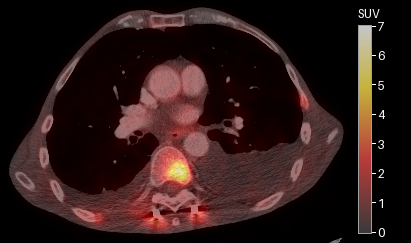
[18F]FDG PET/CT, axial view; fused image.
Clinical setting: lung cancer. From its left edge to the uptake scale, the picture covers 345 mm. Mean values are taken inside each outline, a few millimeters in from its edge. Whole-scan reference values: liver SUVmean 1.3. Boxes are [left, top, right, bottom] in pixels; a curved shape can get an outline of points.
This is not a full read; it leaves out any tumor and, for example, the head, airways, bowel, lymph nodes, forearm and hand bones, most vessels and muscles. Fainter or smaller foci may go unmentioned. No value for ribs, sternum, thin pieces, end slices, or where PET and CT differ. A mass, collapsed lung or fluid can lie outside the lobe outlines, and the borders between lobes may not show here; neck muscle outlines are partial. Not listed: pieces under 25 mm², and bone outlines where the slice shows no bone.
The slice passes through the chest.
Anatomy and uptake:
- Left lower lobe: [241, 107, 301, 151] and [215, 130, 235, 153]; SUVmean about 0.3, well below the liver
- Right lower lobe: [47, 133, 152, 194]; SUVmean about 0.3, well below the liver
- Right middle lobe: [47, 98, 119, 137]; SUVmean about 0.3, well below the liver
- Left upper lobe: [167, 24, 298, 122]; SUVmean about 0.2, well below the liver
- Right upper lobe: [54, 29, 178, 106]; SUVmean about 0.3, well below the liver
- Left atrium: [179, 110, 187, 119]
- Aorta: [148, 67, 179, 99] and [184, 132, 209, 156]; SUVmean about 1.1, below the liver
- Pulmonary artery: [180, 64, 206, 95] and [124, 115, 150, 131] and [237, 120, 241, 126]; SUVmean about 1.1, below the liver
- Left deep back muscles: [185, 208, 225, 225]
- Right deep back muscles: [124, 213, 159, 231]; SUVmean about 1.1 away from the focus
- Left scapula: [329, 132, 334, 140]
- Right scapula: [16, 172, 33, 188]
- Sternum: [149, 14, 184, 26]
- Vertebrae (parts of two levels): [151, 147, 190, 186] and [153, 192, 195, 211] and [173, 218, 178, 225]; SUVmean about 1.8 outside the focus
- Right ribs: [56, 60, 76, 89] and [42, 116, 52, 131] and [40, 149, 47, 166] and [51, 181, 62, 200] and [73, 209, 107, 220]
- Left ribs: [245, 29, 276, 51] and [287, 64, 301, 91] and [301, 124, 309, 143] and [291, 160, 301, 180] and [195, 185, 203, 190] and [253, 192, 281, 209]
There is a focus of increased uptake in the spine (peak SUV 5.8 in this picture), at [168, 162, 187, 183]. A focus of increased uptake lies at the edge of the right deep back muscles, at [145, 216, 163, 226]; peak SUV 3.0 in this picture. Focal uptake at the edge of the left deep back muscles, at [194, 214, 202, 220]: peak SUV 2.9 in this picture.